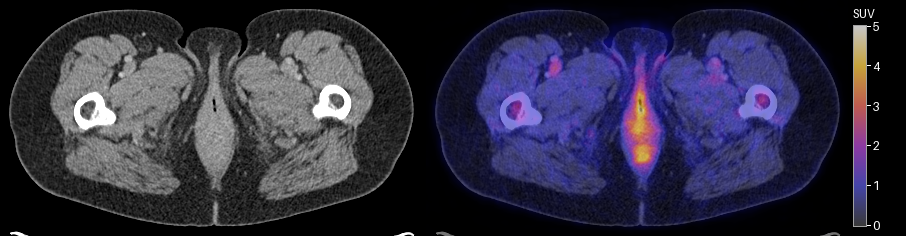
FDG PET/CT, transverse slice; CT on the left, PET fused with CT on the right.
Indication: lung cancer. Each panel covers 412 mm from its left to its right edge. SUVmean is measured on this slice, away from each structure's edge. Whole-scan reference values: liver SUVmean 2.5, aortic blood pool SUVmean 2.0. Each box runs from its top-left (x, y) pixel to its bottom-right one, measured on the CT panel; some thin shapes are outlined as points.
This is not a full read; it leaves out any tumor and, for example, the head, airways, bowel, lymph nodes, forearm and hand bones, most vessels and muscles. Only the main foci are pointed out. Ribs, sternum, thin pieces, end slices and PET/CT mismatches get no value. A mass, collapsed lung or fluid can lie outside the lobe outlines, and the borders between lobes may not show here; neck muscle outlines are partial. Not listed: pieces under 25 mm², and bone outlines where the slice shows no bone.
Level of the upper thighs, below the pelvic bones.
On this slice:
- Left gluteus maximus: (265, 130) to (351, 196); SUVmean 0.6
- Right gluteus maximus: (69, 140) to (173, 192); SUVmean 0.6
- Left femur: (314, 84) to (350, 118); SUVmean 1.4
- Right femur: (74, 92) to (114, 128); SUVmean 1.4
There is a focus of increased uptake in the region below the hip bones, near the midline (peak SUV 4.6 in this picture), at (212, 103) to (217, 117). Focal uptake in the region below the hip bones, near the midline, at (212, 155) to (220, 160): peak SUV 4.2 in this picture.